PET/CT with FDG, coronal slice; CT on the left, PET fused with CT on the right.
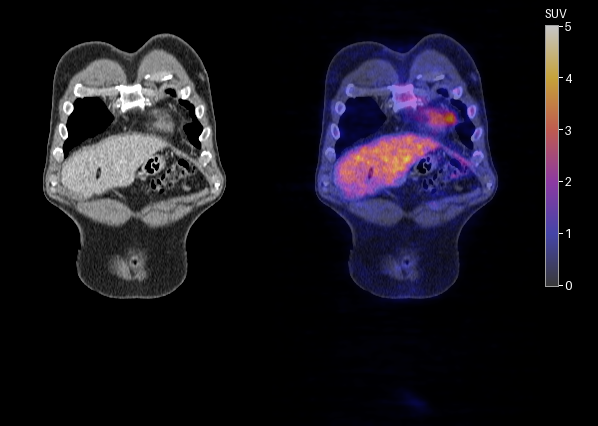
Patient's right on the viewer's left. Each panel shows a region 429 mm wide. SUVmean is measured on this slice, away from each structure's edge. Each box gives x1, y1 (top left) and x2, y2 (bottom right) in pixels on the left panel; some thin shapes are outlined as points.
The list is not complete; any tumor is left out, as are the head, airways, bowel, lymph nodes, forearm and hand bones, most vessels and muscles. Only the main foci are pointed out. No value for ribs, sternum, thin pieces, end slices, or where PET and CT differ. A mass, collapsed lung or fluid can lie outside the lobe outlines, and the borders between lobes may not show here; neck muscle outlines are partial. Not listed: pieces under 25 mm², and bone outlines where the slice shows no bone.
The plane lies in the front part of the trunk.
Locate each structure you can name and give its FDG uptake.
| Structure | Location | Uptake |
|---|---|---|
| liver | x1=61 y1=133 x2=166 y2=196 | SUVmean 2.7 |
| right middle lobe | x1=63 y1=99 x2=111 y2=151 | SUVmean 0.4 |
| left upper lobe | outline 180,99 181,101 187,101 193,107 193,115 201,126 201,130 197,135 198,147 190,142 184,130 184,126 192,123 192,116 189,109 180,104 and x1=168 y1=90 x2=174 y2=95 | - |
| stomach | x1=141 y1=154 x2=164 y2=175 | SUVmean 0.6 |
| right ventricle | x1=152 y1=111 x2=172 y2=130 | - |
| sternum | x1=120 y1=84 x2=144 y2=110 | - |
| right ribs | x1=74 y1=84 x2=78 y2=95 and x1=63 y1=103 x2=72 y2=113 and x1=59 y1=124 x2=66 y2=136 and x1=53 y1=148 x2=58 y2=153 | - |
| left ribs | x1=183 y1=88 x2=189 y2=98 and x1=195 y1=107 x2=203 y2=117 and x1=204 y1=129 x2=208 y2=136 | - |